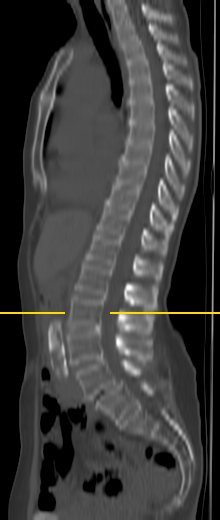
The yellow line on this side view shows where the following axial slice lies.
The slice is at L2.
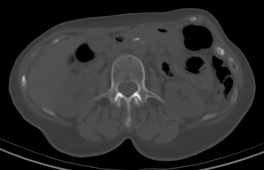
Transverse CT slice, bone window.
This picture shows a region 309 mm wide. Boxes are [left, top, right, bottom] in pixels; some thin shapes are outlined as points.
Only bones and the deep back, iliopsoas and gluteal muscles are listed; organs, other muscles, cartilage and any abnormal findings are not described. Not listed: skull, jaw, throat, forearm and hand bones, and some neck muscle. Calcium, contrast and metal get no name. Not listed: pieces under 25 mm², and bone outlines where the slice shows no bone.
Part of L1: [134, 98, 138, 104]. The L2 vertebra is at outline 126,55 134,56 141,62 144,86 162,100 147,97 142,103 134,96 129,102 129,114 126,101 122,97 118,97 113,103 106,96 94,99 109,90 112,65 116,59 and [126, 116, 129, 125]. The left 9th rib is at [230, 61, 236, 69]. Left 10th rib at [232, 89, 236, 101]. Left 11th rib: [203, 114, 215, 119]. Right 10th rib: [21, 79, 25, 86]. Right 11th rib: [42, 108, 53, 115]. Left deep back muscles: [134, 103, 176, 140]. The right deep back muscles are at [81, 104, 123, 138]. The left psoas is at [149, 71, 158, 90]. The right psoas is at [99, 70, 106, 89].